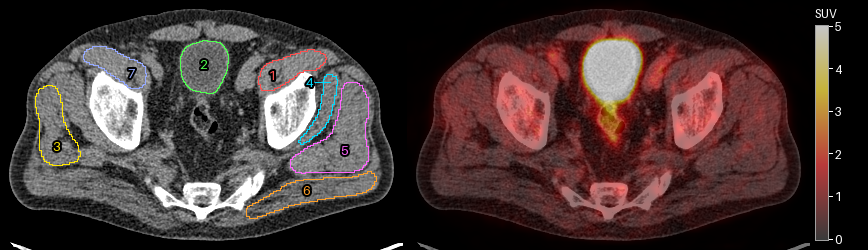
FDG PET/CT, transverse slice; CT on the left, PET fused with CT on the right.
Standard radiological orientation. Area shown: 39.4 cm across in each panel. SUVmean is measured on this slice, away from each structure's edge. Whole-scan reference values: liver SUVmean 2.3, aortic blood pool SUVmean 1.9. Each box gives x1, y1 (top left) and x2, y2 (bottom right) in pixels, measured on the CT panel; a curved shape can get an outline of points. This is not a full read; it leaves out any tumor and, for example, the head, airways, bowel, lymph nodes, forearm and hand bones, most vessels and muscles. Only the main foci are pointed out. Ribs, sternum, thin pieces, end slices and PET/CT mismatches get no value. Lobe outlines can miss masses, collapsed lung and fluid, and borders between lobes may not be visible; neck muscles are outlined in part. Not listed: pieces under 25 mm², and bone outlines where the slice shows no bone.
The slice passes through the pelvis.
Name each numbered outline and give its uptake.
1: left iliopsoas, SUVmean about 0.8
2: urinary bladder, peak over SUV 5, where the scale ends
3: right gluteus medius, SUVmean about 0.8
4: left gluteus minimus, SUVmean about 0.7
5: left gluteus medius, SUVmean about 0.7
6: left gluteus maximus, SUVmean about 0.5
7: right iliopsoas, SUVmean about 0.9
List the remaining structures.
Left external iliac artery: outline 258,55 265,59 252,69 251,76 244,88 240,90 237,81 244,65 252,57; SUVmean about 1.6, below the liver
Right external iliac or femoral artery: x1=141 y1=53 x2=152 y2=64
Left external iliac vein: x1=247 y1=75 x2=254 y2=88
Right external iliac vein: x1=150 y1=62 x2=162 y2=79
Left deep back muscles: x1=220 y1=213 x2=226 y2=218
Right gluteus maximus: x1=26 y1=162 x2=162 y2=222; SUVmean about 0.4
Right gluteus minimus: outline 72,79 77,82 86,113 102,131 108,144 87,138 70,119 66,110 66,85; SUVmean about 0.8
Left ilium: x1=264 y1=73 x2=314 y2=148 and x1=253 y1=173 x2=263 y2=192; SUVmean about 1.3
Right ilium and acetabulum: x1=89 y1=71 x2=142 y2=148; SUVmean about 1.4
Sacrum: x1=155 y1=179 x2=254 y2=218; SUVmean about 0.9